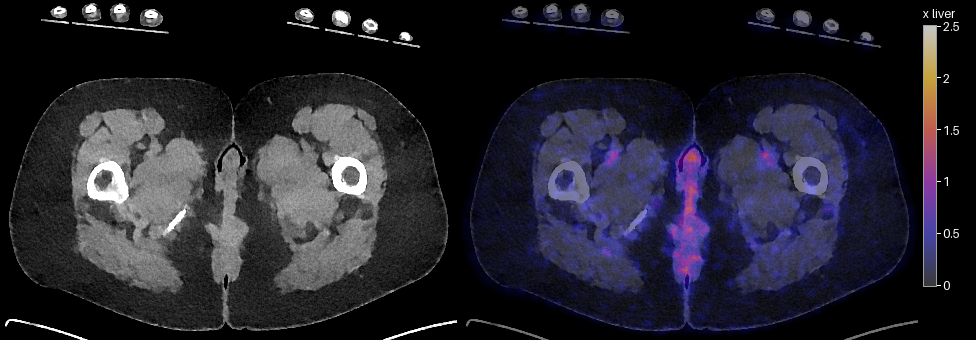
[18F]FDG PET/CT, transverse slice; left: CT; right: fused PET/CT.
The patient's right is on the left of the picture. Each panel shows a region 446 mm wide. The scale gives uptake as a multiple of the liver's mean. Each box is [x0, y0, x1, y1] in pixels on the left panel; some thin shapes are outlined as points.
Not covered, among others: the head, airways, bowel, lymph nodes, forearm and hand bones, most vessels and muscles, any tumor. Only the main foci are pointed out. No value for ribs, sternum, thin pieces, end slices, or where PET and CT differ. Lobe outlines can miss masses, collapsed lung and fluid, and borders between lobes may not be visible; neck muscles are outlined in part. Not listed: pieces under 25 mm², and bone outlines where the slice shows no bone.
Level of the upper thighs, below the pelvic bones.
Outlined structures:
Left gluteus maximus: [280, 215, 371, 290]; about 0.2 x liver
Right gluteus maximus: [77, 215, 177, 288]; about 0.2 x liver
Right ischiopubic ramus and ischium: [167, 211, 183, 230]
Left femur: [331, 154, 367, 195]; about 0.2 x liver
Right femur: [87, 159, 128, 203]; about 0.2 x liver